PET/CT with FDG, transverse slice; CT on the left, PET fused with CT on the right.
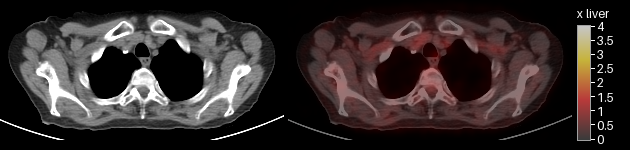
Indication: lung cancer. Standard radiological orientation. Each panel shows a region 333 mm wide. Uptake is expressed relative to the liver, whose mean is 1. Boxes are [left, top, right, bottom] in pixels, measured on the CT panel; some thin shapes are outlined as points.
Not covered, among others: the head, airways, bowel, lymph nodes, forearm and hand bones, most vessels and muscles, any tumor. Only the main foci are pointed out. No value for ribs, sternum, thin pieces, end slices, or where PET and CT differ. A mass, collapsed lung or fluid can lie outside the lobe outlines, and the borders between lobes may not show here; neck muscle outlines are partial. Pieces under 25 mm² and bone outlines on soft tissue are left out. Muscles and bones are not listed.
The slice passes through the thoracic inlet.
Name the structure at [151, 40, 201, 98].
Left upper lobe, mean uptake 0.1 times the liver's.
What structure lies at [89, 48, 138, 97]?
Right upper lobe, mean uptake 0.2 times the liver's.
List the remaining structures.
Right thyroid lobe: [132, 35, 141, 43]
Left thyroid lobe: [142, 36, 151, 45]